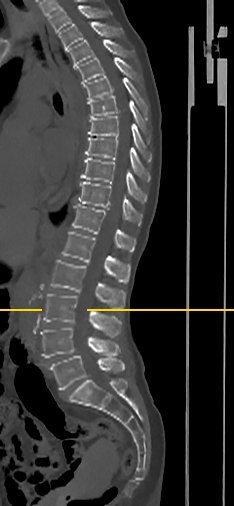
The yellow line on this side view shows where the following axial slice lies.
The line crosses the L3 vertebral body.
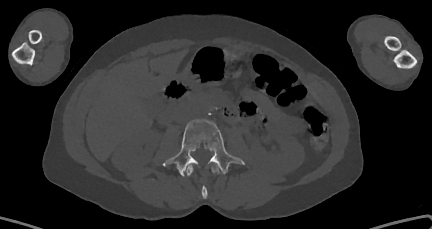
Axial CT, bone window.
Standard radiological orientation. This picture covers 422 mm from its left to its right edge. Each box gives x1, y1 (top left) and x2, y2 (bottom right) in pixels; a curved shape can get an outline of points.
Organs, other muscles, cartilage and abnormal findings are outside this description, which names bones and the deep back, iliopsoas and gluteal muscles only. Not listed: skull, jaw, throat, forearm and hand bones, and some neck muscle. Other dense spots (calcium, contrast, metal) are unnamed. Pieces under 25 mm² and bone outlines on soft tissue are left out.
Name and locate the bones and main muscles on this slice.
[{"structure": "part of L2", "location": "x1=188 y1=165 x2=191 y2=174 and x1=202 y1=188 x2=205 y2=195"}, {"structure": "L3 vertebra", "location": "x1=162 y1=119 x2=244 y2=175"}, {"structure": "left deep back muscles", "location": "x1=213 y1=167 x2=272 y2=207"}, {"structure": "right deep back muscles", "location": "x1=134 y1=170 x2=198 y2=207"}, {"structure": "left psoas", "location": "x1=225 y1=127 x2=247 y2=155"}, {"structure": "right psoas", "location": "x1=158 y1=125 x2=178 y2=159"}]